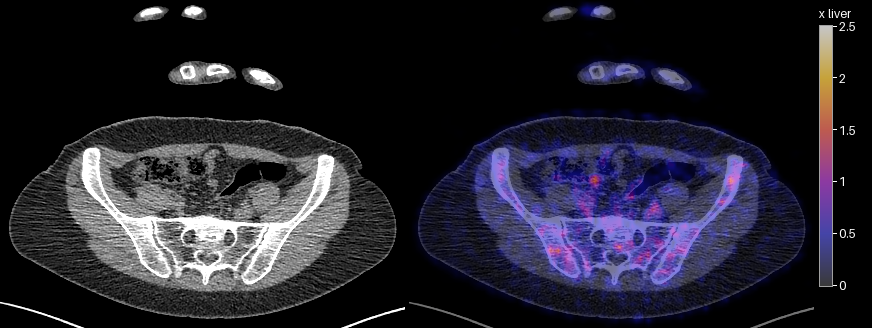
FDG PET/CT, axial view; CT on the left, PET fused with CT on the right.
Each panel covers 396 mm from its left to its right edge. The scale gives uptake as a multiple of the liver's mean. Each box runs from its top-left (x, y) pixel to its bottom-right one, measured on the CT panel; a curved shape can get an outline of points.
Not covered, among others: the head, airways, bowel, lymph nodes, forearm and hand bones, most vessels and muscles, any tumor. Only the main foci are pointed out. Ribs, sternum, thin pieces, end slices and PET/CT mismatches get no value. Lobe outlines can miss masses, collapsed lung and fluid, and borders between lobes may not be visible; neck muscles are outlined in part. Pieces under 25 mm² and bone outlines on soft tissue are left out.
The slice passes through the pelvis.
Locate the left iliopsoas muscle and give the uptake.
At (251, 168) to (316, 219); about 0.2 x liver.
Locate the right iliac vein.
At (169, 196) to (182, 209).
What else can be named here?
Left iliac bone: outline (320, 154) (333, 157) (324, 198) (288, 233) (270, 270) (253, 283) (245, 283) (241, 276) (251, 264) (268, 230) (268, 223) (291, 219) (311, 195) (317, 181); about 0.7 x liver
Right gluteus maximus: outline (86, 239) (99, 240) (127, 254) (153, 279) (138, 278) (108, 263) (86, 246); about 0.2 x liver
Right iliac bone: outline (92, 147) (99, 148) (100, 179) (111, 201) (128, 216) (153, 217) (151, 235) (167, 262) (168, 276) (157, 275) (141, 263) (129, 234) (84, 184) (83, 154); about 0.7 x liver
Right iliopsoas muscle: (103, 171) to (170, 215); about 0.2 x liver
Right paraspinal muscles: (175, 271) to (200, 289); about 0.2 x liver
Left iliac vein: (235, 203) to (254, 218)
Left paraspinal muscles: (211, 273) to (236, 290); about 0.2 x liver
Left gluteus medius: outline (340, 174) (347, 180) (348, 188) (347, 215) (342, 226) (296, 255) (280, 258) (281, 250) (295, 230) (325, 206); about 0.2 x liver
Left gluteus maximus: outline (317, 247) (324, 249) (313, 263) (277, 283) (266, 281) (278, 265); about 0.2 x liver
Sacrum: (152, 217) to (267, 284); about 0.6 x liver
Right gluteus medius: outline (71, 182) (76, 183) (127, 234) (133, 245) (131, 252) (111, 246) (75, 221) (66, 201) (66, 187); about 0.2 x liver